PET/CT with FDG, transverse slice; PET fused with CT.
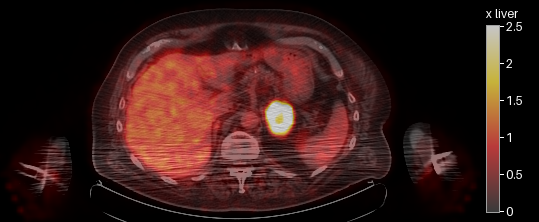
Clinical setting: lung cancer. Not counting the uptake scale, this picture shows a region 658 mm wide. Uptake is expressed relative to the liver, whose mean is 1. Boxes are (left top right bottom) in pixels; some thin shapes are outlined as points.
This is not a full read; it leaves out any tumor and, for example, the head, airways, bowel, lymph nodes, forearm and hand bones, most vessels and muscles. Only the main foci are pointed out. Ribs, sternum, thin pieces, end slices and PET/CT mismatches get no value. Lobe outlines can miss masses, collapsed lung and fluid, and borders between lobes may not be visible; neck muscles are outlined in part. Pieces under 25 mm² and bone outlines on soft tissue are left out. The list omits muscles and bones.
Abdomen.
[{"structure": "right adrenal gland", "location": "(213 120 219 140)"}, {"structure": "liver", "location": "(125 53 239 177)", "uptake": "mean uptake on this slice 1.0 times the whole liver's mean"}, {"structure": "pancreas", "location": "(242 65 279 87)", "uptake": "mean uptake 0.5 times the liver's"}, {"structure": "spleen", "location": "(299 100 348 167)", "uptake": "mean uptake 0.7 times the liver's"}, {"structure": "stomach", "location": "(263 47 314 102) and (238 52 257 65)", "uptake": "mean uptake 0.6 times the liver's; in or next to it: peak above 2.5 times the liver's mean, the top of the scale"}, {"structure": "aorta", "location": "(240 111 258 127)", "uptake": "mean uptake 0.7 times the liver's"}, {"structure": "inferior vena cava", "location": "(213 104 228 116)"}, {"structure": "portal and splenic vein", "location": "(301 112 313 123) and (202 90 211 98)"}]
There is also increased uptake at (266 102 292 132) (peak above 2.5 times the liver's mean, the top of the scale).